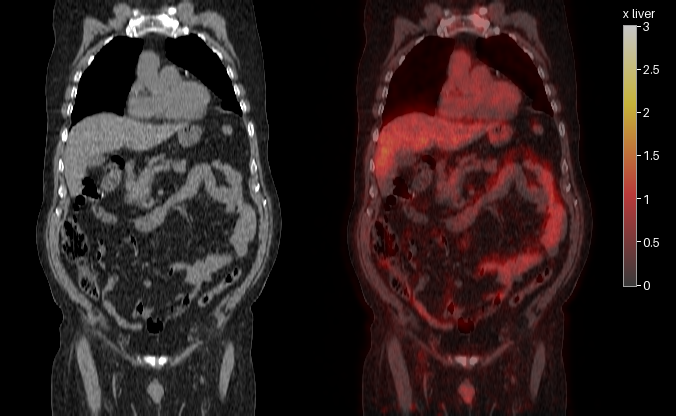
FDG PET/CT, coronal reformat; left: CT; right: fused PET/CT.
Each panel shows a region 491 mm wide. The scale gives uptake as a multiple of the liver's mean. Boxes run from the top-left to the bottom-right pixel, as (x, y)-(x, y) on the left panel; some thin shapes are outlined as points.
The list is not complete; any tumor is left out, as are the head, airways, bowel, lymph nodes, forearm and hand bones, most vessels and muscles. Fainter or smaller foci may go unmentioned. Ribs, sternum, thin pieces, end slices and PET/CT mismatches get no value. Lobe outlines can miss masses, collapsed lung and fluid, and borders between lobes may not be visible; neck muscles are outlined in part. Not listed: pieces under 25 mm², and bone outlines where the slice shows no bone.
The plane lies in the front part of the trunk.
On this slice:
- Gallbladder: (87, 153)-(105, 168); mean uptake 0.4 times the liver's
- Liver: outline (99, 113) (113, 113) (114, 116) (119, 116) (120, 119) (132, 119) (133, 122) (143, 122) (144, 125) (179, 125) (180, 122) (183, 122) (183, 124) (182, 127) (174, 130) (167, 140) (161, 140) (157, 146) (152, 146) (151, 149) (131, 149) (130, 144) (127, 143) (126, 146) (112, 149) (111, 152) (92, 152) (86, 160) (85, 174) (81, 178) (81, 193) (78, 193) (77, 196) (70, 196) (67, 181) (64, 177) (64, 150) (69, 140) (71, 128) (77, 122) (82, 122) (83, 119) (88, 119) (89, 116) (98, 116); here 0.9 times the whole liver's mean
- Right lower lobe: (92, 106)-(100, 112)
- Right middle lobe: (71, 84)-(128, 121); mean uptake 0.3 times the liver's
- Left upper lobe: outline (190, 34) (196, 34) (196, 37) (203, 41) (207, 49) (212, 50) (220, 59) (220, 65) (225, 69) (233, 88) (236, 102) (239, 103) (240, 112) (234, 112) (233, 108) (223, 108) (221, 105) (223, 102) (222, 96) (215, 93) (211, 87) (208, 87) (207, 83) (204, 83) (197, 74) (193, 74) (189, 68) (182, 68) (181, 65) (177, 65) (167, 55) (166, 41) (189, 38); mean uptake 0.2 times the liver's
- Right upper lobe: (79, 38)-(142, 87); mean uptake 0.2 times the liver's
- Pancreas: outline (160, 153) (163, 153) (162, 159) (157, 159) (153, 163) (154, 168) (151, 174) (146, 175) (147, 178) (151, 178) (149, 185) (150, 209) (140, 209) (139, 205) (127, 199) (127, 194) (136, 184) (140, 172) (147, 168) (152, 156) (159, 156) and (167, 160)-(185, 174); mean uptake 0.5 times the liver's
- Stomach: (177, 122)-(200, 146); mean uptake 0.6 times the liver's
- Myocardium: (162, 81)-(210, 121); mean uptake 0.6 times the liver's
- Right atrium: (126, 78)-(154, 121); mean uptake 0.7 times the liver's
- Left ventricle: (173, 84)-(204, 115); mean uptake 0.7 times the liver's
- Right ventricle: (152, 97)-(166, 118)
- Aorta: (137, 50)-(165, 93); mean uptake 0.8 times the liver's
- Portal and splenic vein: (147, 163)-(169, 177)
- Main pulmonary artery: (160, 66)-(179, 83); mean uptake 0.7 times the liver's
- Left pubic bone near the pubic tubercle: (159, 357)-(165, 365)
- Right pubic bone near the pubic tubercle: (146, 357)-(154, 365)
- Left clavicle: (169, 9)-(174, 15)
- Right clavicle: (134, 13)-(137, 18)
- Sternum: (133, 13)-(175, 37)
- Right ribs: (105, 38)-(111, 43) and (88, 56)-(93, 65) and (74, 72)-(80, 80) and (72, 88)-(76, 96) and (67, 106)-(72, 115) and (62, 128)-(66, 140) and (59, 160)-(62, 171)
- Left ribs: (198, 34)-(204, 40) and (213, 50)-(221, 58) and (227, 69)-(232, 77) and (234, 84)-(238, 96) and (240, 103)-(245, 112) and (248, 125)-(253, 137) and (251, 160)-(256, 171)